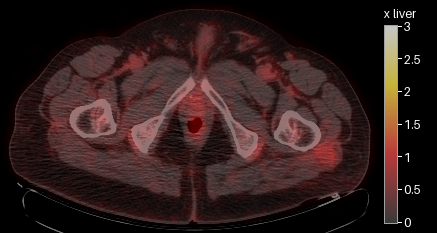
PET/CT with FDG, transverse slice; PET fused with CT.
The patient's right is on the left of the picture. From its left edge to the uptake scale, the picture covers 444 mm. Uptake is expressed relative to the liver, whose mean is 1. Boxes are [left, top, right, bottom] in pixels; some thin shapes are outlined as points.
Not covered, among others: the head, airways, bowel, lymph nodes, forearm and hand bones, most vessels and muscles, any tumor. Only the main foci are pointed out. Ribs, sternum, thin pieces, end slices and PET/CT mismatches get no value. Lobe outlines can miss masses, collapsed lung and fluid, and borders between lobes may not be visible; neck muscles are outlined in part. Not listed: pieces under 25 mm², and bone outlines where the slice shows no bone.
Pelvic level.
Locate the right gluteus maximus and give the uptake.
At [53, 134, 177, 193]; mean uptake 0.2 times the liver's.
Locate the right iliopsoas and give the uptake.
At [100, 80, 115, 99]; mean uptake 0.3 times the liver's.
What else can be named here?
Right femur: [69, 99, 115, 138]; mean uptake 0.4 times the liver's
Left femur: [275, 110, 321, 151]; mean uptake 0.3 times the liver's
Right ischium and pubic bone: outline 190,77 193,86 164,113 146,152 143,153 133,140 132,128 160,115 170,97; mean uptake 0.4 times the liver's
Left ischium and pubic bone: outline 203,78 222,99 232,118 257,135 256,146 247,157 238,153 229,126 202,90 200,82; mean uptake 0.3 times the liver's
Left gluteus maximus: [209, 155, 335, 196]; mean uptake 0.2 times the liver's
Left iliopsoas: [280, 93, 295, 110]; mean uptake 0.2 times the liver's